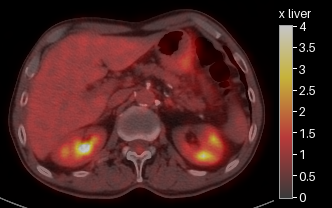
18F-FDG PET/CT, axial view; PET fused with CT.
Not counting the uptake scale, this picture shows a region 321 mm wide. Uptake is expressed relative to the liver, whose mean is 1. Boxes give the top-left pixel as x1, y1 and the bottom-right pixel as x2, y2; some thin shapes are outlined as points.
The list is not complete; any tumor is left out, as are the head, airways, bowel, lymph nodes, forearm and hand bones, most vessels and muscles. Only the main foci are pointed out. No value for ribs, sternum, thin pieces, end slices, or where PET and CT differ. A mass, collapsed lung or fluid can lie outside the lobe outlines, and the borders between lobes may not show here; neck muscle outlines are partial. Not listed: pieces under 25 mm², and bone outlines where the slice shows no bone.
The slice passes through the abdomen.
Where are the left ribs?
At x1=235 y1=56 x2=247 y2=72 and x1=248 y1=88 x2=254 y2=102 and x1=249 y1=125 x2=256 y2=140 and x1=226 y1=159 x2=238 y2=171 and x1=189 y1=170 x2=205 y2=175.
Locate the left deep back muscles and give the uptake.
At x1=145 y1=159 x2=196 y2=187; mean uptake 0.4 times the liver's.
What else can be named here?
Pancreas: x1=136 y1=63 x2=180 y2=87 and x1=175 y1=89 x2=204 y2=110
Right deep back muscles: x1=79 y1=163 x2=133 y2=188; mean uptake 0.5 times the liver's
Left adrenal gland: x1=164 y1=99 x2=176 y2=107
Vertebra: x1=119 y1=129 x2=158 y2=140 and x1=127 y1=151 x2=150 y2=181
Inferior vena cava: x1=108 y1=90 x2=127 y2=106
Right psoas: x1=109 y1=133 x2=116 y2=144
Liver: x1=26 y1=32 x2=163 y2=158; mean uptake on this slice 1.0 times the whole liver's mean
Right kidney: x1=52 y1=127 x2=105 y2=166; mean uptake 1.6 times the liver's
Left lower lobe: x1=241 y1=72 x2=245 y2=83
Aorta: x1=136 y1=89 x2=154 y2=104; mean uptake 0.8 times the liver's
Spleen: x1=224 y1=105 x2=247 y2=143; mean uptake 0.7 times the liver's
Right ribs: x1=21 y1=91 x2=26 y2=105 and x1=18 y1=125 x2=25 y2=144 and x1=37 y1=166 x2=50 y2=176 and x1=73 y1=172 x2=87 y2=176
Left kidney: x1=172 y1=125 x2=222 y2=165; mean uptake 1.8 times the liver's
Stomach: x1=155 y1=30 x2=191 y2=74; mean uptake 0.8 times the liver's
Portal and splenic vein: x1=96 y1=80 x2=114 y2=90
On PET there is increased uptake at x1=196 y1=150 x2=213 y2=160 and x1=209 y1=135 x2=219 y2=145, in or next to the left kidney (brightest of these: peak uptake 3.7 times the liver's mean). On PET there is increased uptake at x1=63 y1=149 x2=67 y2=153 and x1=74 y1=138 x2=96 y2=156, in or next to the right kidney (highest among them: peak above 4 times the liver's mean, the top of the scale).